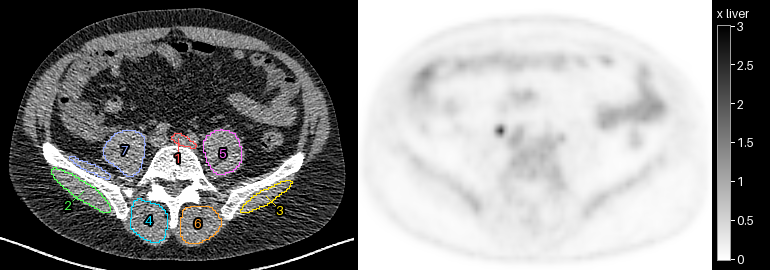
18F-FDG PET/CT, transverse slice; CT on the left, PET in inverted gray scale on the right.
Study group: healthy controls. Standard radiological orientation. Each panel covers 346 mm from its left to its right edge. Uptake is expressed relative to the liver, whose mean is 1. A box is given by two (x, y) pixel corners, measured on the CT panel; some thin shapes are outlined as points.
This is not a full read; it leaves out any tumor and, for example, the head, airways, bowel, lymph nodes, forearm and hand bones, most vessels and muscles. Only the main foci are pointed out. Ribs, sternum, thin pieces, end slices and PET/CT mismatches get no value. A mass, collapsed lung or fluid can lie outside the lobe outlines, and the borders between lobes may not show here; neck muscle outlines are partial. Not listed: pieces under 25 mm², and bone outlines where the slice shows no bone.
Level of the iliac crests.
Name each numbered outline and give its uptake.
1: left common iliac vein
2: right gluteus medius, mean uptake 0.2 times the liver's
3: left gluteus medius, mean uptake 0.2 times the liver's
4: right deep back muscles, mean uptake 0.3 times the liver's
5: left psoas, mean uptake 0.2 times the liver's
6: left deep back muscles, mean uptake 0.2 times the liver's
7: right psoas and iliacus, mean uptake 0.2 times the liver's
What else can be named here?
Left iliac artery: (188, 132)-(198, 142)
Right iliac artery: (156, 123)-(169, 132)
Right common iliac vein: (150, 133)-(164, 146)
Left ilium: outline (299, 152) (302, 160) (296, 171) (250, 194) (230, 219) (223, 216) (222, 207) (233, 190) (264, 180); mean uptake 0.4 times the liver's
Right ilium: outline (45, 143) (52, 144) (69, 163) (118, 187) (129, 209) (125, 217) (117, 217) (110, 201) (96, 186) (61, 166) (49, 163) (43, 154); mean uptake 0.5 times the liver's
Sacrum: (125, 190)-(132, 196)
Vertebra: outline (170, 146) (189, 149) (198, 158) (205, 179) (215, 187) (215, 191) (194, 189) (196, 200) (183, 200) (179, 204) (175, 226) (170, 225) (168, 204) (161, 199) (151, 199) (153, 184) (161, 186) (175, 198) (193, 180) (156, 176) (152, 182) (137, 185) (148, 171) (154, 155) (163, 147); mean uptake 0.7 times the liver's